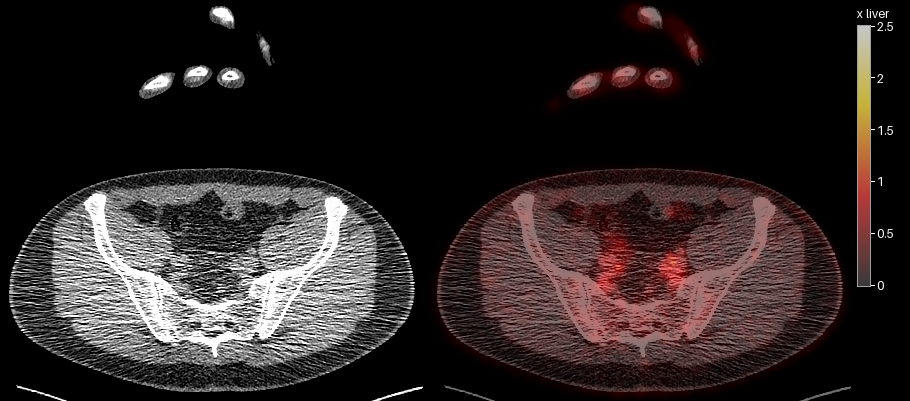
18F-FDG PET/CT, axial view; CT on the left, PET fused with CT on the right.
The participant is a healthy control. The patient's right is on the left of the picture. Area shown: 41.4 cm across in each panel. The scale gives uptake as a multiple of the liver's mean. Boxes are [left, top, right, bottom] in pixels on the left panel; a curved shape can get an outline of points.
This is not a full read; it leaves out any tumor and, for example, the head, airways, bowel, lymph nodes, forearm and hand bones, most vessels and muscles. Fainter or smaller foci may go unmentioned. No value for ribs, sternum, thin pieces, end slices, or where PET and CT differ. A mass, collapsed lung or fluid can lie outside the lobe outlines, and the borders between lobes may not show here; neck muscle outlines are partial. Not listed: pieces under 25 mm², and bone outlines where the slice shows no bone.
Pelvic level.
The left iliac artery is at [247, 247, 255, 254]. The right iliac artery is at [170, 255, 186, 260]. The left iliac vein is at [242, 255, 257, 269]. Right iliac vein: [172, 258, 184, 266]. Left deep back muscles [221, 341, 247, 360]: mean uptake 0.2 times the liver's. Right deep back muscles, [179, 341, 209, 362], mean uptake 0.2 times the liver's. The left gluteus maximus is at outline 358,304 364,306 363,312 351,329 338,339 284,359 272,362 261,359 262,350 288,333, mean uptake 0.2 times the liver's. Right gluteus maximus, outline 61,298 151,338 163,350 163,359 148,362 93,342 76,328 62,308, mean uptake 0.2 times the liver's. The left gluteus medius is at [292, 223, 374, 320], mean uptake 0.2 times the liver's. Right gluteus medius [51, 224, 135, 320]: mean uptake 0.2 times the liver's. Left gluteus minimus: [321, 252, 341, 271]. Right gluteus minimus, outline 79,215 86,216 89,221 95,248 115,278 87,262 79,245, mean uptake 0.2 times the liver's. Left iliopsoas [258, 204, 329, 268]: mean uptake 0.2 times the liver's. Right iliopsoas [107, 210, 171, 269]: mean uptake 0.2 times the liver's. The left ilium is at outline 330,196 346,206 337,246 328,260 301,284 274,331 262,339 258,330 272,283 270,275 275,270 300,266 321,248 329,234 325,199, mean uptake 0.3 times the liver's. Right ilium, outline 95,193 104,195 104,225 112,246 131,266 157,278 154,285 158,306 169,327 171,342 162,342 150,331 131,300 124,279 99,252 93,224 84,205, mean uptake 0.3 times the liver's. Sacrum [156, 275, 271, 355]: mean uptake 0.4 times the liver's.